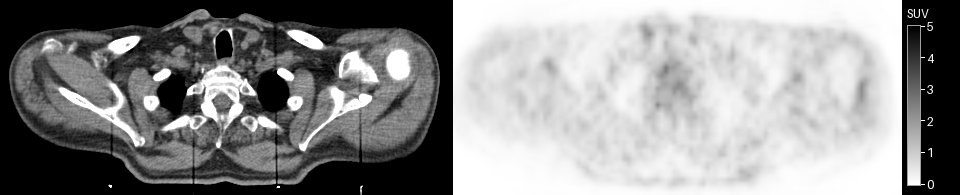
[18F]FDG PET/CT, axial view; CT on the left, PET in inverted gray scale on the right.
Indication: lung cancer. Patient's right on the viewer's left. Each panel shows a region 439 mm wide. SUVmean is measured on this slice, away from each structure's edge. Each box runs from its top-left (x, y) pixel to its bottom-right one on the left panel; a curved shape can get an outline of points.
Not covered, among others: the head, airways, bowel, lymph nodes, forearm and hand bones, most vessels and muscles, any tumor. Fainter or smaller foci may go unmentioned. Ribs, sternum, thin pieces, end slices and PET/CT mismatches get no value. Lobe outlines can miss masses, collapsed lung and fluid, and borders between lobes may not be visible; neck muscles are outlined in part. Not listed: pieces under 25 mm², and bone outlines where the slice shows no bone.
Level of the thoracic inlet.
| Structure | Location | Uptake |
|---|---|---|
| left upper lobe | (259, 75) to (287, 109) | - |
| right upper lobe | (159, 78) to (184, 110) | - |
| right thyroid lobe | (207, 25) to (218, 34) | - |
| left deep back muscles | (226, 122) to (256, 149) | SUVmean about 0.7 |
| right deep back muscles | (186, 122) to (215, 149) | SUVmean about 0.7 |
| left clavicle | (287, 30) to (323, 49) | SUVmean about 0.7 |
| right clavicle | (106, 36) to (139, 53) | SUVmean about 0.4 |
| left humerus | (382, 46) to (411, 82) | SUVmean about 0.4 |
| left scapula | outline (331, 86) (344, 92) (364, 92) (371, 99) (325, 124) (302, 149) (301, 144) (331, 113) (334, 106) (329, 97) (328, 88) and (339, 49) to (378, 84) | SUVmean about 0.8 |
| right scapula | outline (108, 81) (115, 84) (124, 97) (117, 114) (141, 138) (136, 146) (125, 131) (71, 101) (52, 85) (77, 93) (97, 106) (112, 107) (118, 99) and (41, 40) to (63, 63) | SUVmean about 0.8 |
| vertebrae (parts of three levels) | (203, 65) to (241, 84) and outline (208, 87) (236, 88) (238, 103) (242, 105) (241, 112) (222, 131) (219, 146) (219, 125) (202, 109) and (191, 115) to (205, 127) and (242, 116) to (256, 130) | SUVmean about 1.6 |
| right ribs | (154, 70) to (170, 80) and (187, 81) to (203, 94) and (145, 96) to (158, 109) and (163, 116) to (191, 129) | - |
| left ribs | (277, 68) to (292, 80) and (240, 80) to (255, 94) and (288, 98) to (301, 109) and (255, 117) to (276, 127) | - |